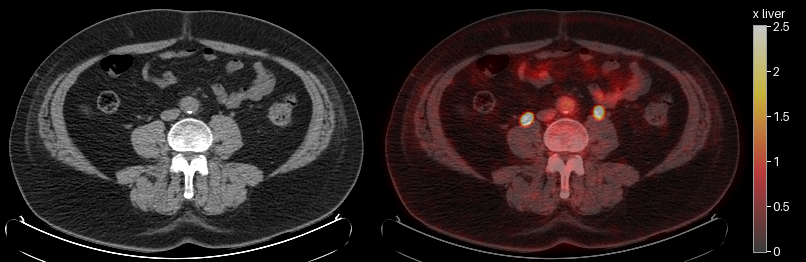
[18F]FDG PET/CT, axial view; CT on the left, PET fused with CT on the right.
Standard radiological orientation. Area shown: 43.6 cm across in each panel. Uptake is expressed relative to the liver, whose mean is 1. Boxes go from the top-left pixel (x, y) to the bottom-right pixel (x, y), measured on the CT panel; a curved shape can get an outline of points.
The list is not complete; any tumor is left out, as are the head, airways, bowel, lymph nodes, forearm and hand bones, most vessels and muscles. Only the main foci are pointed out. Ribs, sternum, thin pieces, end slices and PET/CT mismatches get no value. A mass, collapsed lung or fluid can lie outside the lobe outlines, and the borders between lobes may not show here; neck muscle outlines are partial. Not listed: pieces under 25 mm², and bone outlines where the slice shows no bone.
The slice passes through the abdomen.
Aorta, (180, 97) to (198, 112), mean uptake 1.0 times the liver's. Inferior vena cava at (161, 108) to (179, 120). Left deep back muscles (195, 167) to (243, 212): mean uptake 0.3 times the liver's. Right deep back muscles (132, 171) to (181, 212): mean uptake 0.3 times the liver's. Left psoas (211, 116) to (239, 156): mean uptake 0.3 times the liver's. The right psoas is at (133, 122) to (165, 157), mean uptake 0.3 times the liver's. Vertebrae (parts of two levels), (168, 119) to (211, 152) and (200, 155) to (207, 173) and (176, 158) to (202, 197) and (171, 159) to (176, 169), mean uptake 0.7 times the liver's.
There is also increased uptake at (218, 106) to (227, 117) (peak above 2.5 times the liver's mean, the top of the scale), outside the named organs. Uptake is also increased at (145, 113) to (156, 124) (peak above 2.5 times the liver's mean, the top of the scale).